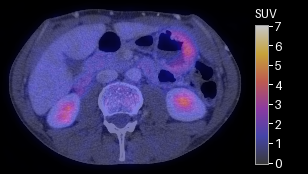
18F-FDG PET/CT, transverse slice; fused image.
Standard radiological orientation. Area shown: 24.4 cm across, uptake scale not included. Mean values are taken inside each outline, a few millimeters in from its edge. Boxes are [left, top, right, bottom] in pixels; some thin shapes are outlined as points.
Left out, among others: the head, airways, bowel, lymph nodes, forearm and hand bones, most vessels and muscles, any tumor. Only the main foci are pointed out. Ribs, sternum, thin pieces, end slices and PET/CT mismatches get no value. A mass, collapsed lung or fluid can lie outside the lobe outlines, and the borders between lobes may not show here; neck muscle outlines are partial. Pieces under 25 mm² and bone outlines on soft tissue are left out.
The slice passes through the abdomen.
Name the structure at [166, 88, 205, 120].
Left kidney, mean SUV 1.9.
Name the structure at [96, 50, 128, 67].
Pancreas, mean SUV 1.3.
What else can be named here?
Right kidney: [47, 93, 78, 126]; mean SUV 2.1
Aorta: [126, 68, 140, 81]
Gallbladder: [64, 58, 82, 72]
Left psoas muscle: [144, 85, 168, 121]; mean SUV 0.7
Vertebra: [98, 82, 143, 115] and outline 106,122 118,128 123,128 134,122 134,129 127,131 123,138 123,160 119,160 118,135 107,129; mean SUV 1.6
IVC: [96, 68, 117, 81]
Right paraspinal muscles: [59, 133, 117, 161]; mean SUV 0.6
Right psoas muscle: [79, 87, 97, 123]; mean SUV 0.8
Liver: [29, 24, 105, 114] and [115, 22, 155, 38]; mean SUV 1.3
Stomach with its contents: [133, 31, 192, 64]; mean SUV 1.8
Left paraspinal muscles: [127, 130, 186, 161]; mean SUV 0.7